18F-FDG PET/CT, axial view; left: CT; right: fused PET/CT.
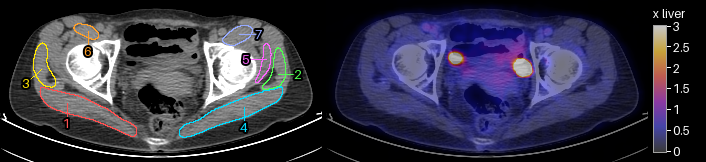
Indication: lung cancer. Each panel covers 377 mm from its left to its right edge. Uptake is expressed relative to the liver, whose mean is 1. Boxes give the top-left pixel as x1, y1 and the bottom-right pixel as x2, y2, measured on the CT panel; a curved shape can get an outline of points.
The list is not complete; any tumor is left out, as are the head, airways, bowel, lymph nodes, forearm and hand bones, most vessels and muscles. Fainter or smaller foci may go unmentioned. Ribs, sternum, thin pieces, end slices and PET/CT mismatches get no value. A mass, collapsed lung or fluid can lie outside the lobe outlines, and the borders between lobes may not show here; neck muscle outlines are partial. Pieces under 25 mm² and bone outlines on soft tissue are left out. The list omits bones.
Pelvic level.
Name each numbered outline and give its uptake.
1: right gluteus maximus, mean uptake 0.3 times the liver's
2: left gluteus medius, mean uptake 0.3 times the liver's
3: right gluteus medius, mean uptake 0.3 times the liver's
4: left gluteus maximus, mean uptake 0.3 times the liver's
5: left gluteus minimus
6: right iliopsoas, mean uptake 0.4 times the liver's
7: left iliopsoas, mean uptake 0.3 times the liver's
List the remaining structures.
Left external iliac or femoral artery: x1=218 y1=28 x2=226 y2=35
Right external iliac or femoral artery: x1=96 y1=24 x2=103 y2=31
Left external iliac or femoral vein: x1=209 y1=34 x2=217 y2=42
Right external iliac or femoral vein: x1=103 y1=28 x2=111 y2=37
Right gluteus minimus: x1=51 y1=58 x2=71 y2=82
There is also increased uptake at x1=187 y1=58 x2=206 y2=76 and x1=122 y1=52 x2=136 y2=64 (brightest of these: peak over 3 x liver, where the scale ends).